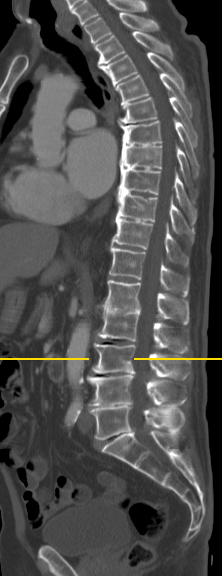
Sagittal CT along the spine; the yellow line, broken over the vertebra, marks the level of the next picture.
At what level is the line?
The slice is at L3.
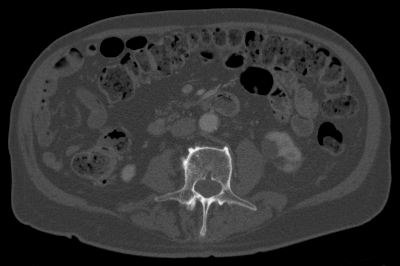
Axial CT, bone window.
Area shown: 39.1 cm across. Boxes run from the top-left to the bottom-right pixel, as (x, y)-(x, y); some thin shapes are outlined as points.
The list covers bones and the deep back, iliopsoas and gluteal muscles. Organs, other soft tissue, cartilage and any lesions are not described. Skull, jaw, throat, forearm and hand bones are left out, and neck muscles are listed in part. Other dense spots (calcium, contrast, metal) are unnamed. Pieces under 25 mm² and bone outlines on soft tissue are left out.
Anatomy:
L3: outline (195, 146) (218, 149) (227, 146) (231, 159) (230, 190) (256, 208) (212, 201) (207, 209) (204, 235) (200, 235) (203, 205) (199, 199) (188, 207) (177, 199) (155, 199) (185, 185) (183, 159) (188, 155) (188, 149)
Left paraspinal muscles: (211, 208)-(267, 239)
Right paraspinal muscles: (134, 205)-(197, 239)
Left psoas muscle: (235, 142)-(262, 193)
Right psoas muscle: (143, 151)-(174, 190)